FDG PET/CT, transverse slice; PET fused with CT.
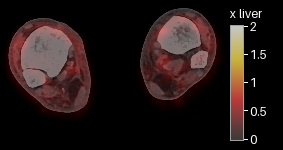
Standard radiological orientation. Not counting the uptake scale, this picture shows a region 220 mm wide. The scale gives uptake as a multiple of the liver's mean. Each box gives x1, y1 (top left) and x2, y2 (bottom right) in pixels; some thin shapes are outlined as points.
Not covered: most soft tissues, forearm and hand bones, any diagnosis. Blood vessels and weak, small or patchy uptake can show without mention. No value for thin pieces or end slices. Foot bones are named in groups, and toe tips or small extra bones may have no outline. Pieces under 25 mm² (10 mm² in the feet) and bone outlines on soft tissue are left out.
The slice passes through the lower legs.
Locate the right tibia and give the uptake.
At x1=21 y1=26 x2=71 y2=76; mean uptake 0.1 times the liver's.
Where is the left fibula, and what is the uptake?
At x1=192 y1=51 x2=208 y2=67; mean uptake 0.2 times the liver's.
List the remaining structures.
Left tibia: x1=158 y1=15 x2=200 y2=53; mean uptake 0.1 times the liver's
Right fibula: x1=23 y1=68 x2=45 y2=87; mean uptake 0.1 times the liver's